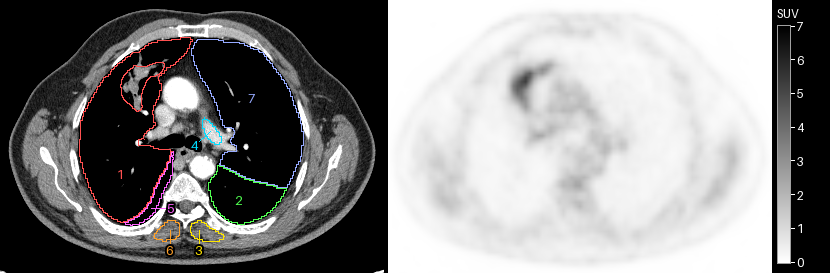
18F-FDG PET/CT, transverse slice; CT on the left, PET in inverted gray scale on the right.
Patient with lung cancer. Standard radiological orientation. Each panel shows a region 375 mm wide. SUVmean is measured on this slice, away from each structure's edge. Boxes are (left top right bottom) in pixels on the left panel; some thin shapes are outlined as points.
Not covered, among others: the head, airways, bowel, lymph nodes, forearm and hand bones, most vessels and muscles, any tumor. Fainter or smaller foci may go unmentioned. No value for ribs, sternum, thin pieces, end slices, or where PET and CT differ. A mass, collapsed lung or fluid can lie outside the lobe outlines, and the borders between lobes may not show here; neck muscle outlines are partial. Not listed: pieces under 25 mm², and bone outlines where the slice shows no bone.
Thoracic level.
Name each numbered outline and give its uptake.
1: upper lobe of the right lung, mean SUV 0.4
2: lower lobe of the left lung, mean SUV 0.4
3: left paraspinal muscles, mean SUV 0.9
4: pulmonary artery
5: lower lobe of the right lung
6: right paraspinal muscles, mean SUV 0.7
7: upper lobe of the left lung, mean SUV 0.3
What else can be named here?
Aorta: (164 77 199 110) and (190 156 215 178); mean SUV 1.5
Left scapula: outline 339,146 341,147 341,153 336,166 329,171 327,178 317,192 299,207 300,203 307,199 313,190 324,181 329,159
Right scapula: outline 42,147 48,151 57,168 59,187 80,206 80,210 56,186 53,167 41,157 40,149
Sternum: (176 25 210 36)
Vertebrae (parts of two levels): (167 174 204 201) and (170 206 178 212) and (191 206 203 212) and (168 211 203 227) and (208 219 218 228)
Right ribs: (111 43 138 67) and (73 100 86 128) and (71 151 78 182) and outline 165,196 168,207 149,233 122,235 110,232 100,224 93,212 96,211 113,225 138,226 161,208
Left ribs: (250 40 272 61) and (297 103 309 136) and (294 163 306 195) and outline 205,197 218,215 235,225 256,225 273,219 272,222 255,233 230,232 221,228 210,216 202,203
A focus of increased uptake lies in the right lung field, in or next to the upper lobe of the right lung, at (123 67 158 106); SUV up to 5.3 here.